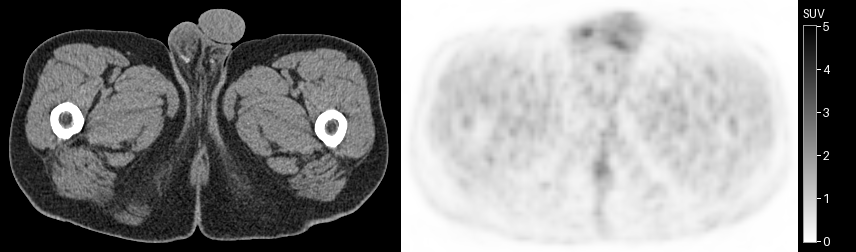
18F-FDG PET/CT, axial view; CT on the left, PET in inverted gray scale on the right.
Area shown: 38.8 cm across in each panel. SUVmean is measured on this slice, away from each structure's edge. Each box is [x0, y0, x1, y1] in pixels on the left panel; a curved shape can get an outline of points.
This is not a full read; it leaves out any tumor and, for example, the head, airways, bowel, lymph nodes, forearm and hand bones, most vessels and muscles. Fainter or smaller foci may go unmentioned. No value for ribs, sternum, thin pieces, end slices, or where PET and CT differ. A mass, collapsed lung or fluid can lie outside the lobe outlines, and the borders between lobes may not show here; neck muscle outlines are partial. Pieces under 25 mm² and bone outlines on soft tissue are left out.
Level of the upper thighs, below the pelvic bones.
Left gluteus maximus, [296, 158, 338, 194], SUVmean about 0.7. The right gluteus maximus is at [54, 150, 112, 196], SUVmean about 0.8. Left femur, [315, 109, 346, 146], SUVmean about 0.9. Right femur, [50, 102, 83, 138], SUVmean about 0.9.